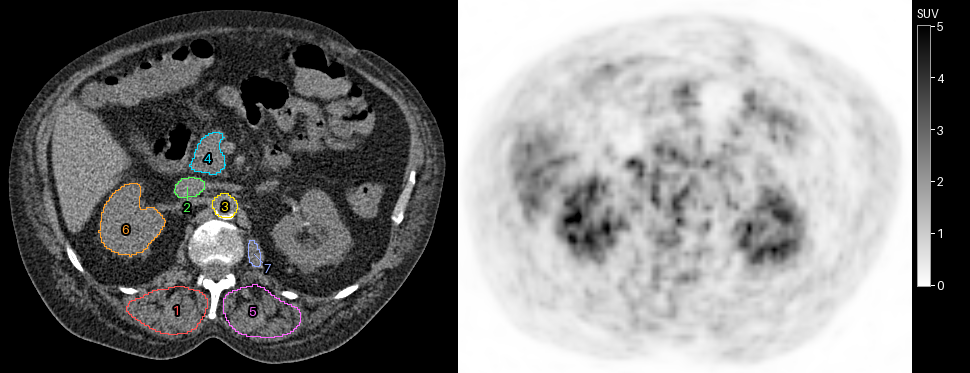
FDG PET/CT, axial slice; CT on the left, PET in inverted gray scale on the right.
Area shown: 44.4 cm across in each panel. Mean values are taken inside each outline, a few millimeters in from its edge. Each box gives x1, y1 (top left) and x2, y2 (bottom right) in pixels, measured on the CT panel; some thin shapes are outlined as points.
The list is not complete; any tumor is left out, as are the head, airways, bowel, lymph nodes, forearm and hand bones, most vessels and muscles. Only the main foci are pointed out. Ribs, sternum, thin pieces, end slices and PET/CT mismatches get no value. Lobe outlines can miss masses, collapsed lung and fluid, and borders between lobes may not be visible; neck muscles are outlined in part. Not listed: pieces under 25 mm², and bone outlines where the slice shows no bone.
Abdomen.
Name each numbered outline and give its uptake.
1: right paraspinal muscles, mean SUV 1.0
2: IVC, mean SUV 2.2
3: aorta, mean SUV 2.5
4: pancreas, mean SUV 2.1
5: left paraspinal muscles, mean SUV 0.8
6: right kidney, mean SUV 3.4
7: left psoas muscle
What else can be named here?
Left adrenal: x1=257 y1=181 x2=268 y2=191
Left kidney: x1=272 y1=190 x2=350 y2=266; mean SUV 3.0
Liver: x1=52 y1=101 x2=130 y2=231; mean SUV 1.9
Right psoas muscle: x1=177 y1=247 x2=184 y2=263
Vertebrae (parts of two levels): x1=192 y1=221 x2=234 y2=242 and x1=203 y1=255 x2=228 y2=260 and x1=228 y1=273 x2=234 y2=285 and x1=197 y1=275 x2=202 y2=285 and outline 205,280 213,281 215,284 221,280 228,280 230,283 227,288 223,288 219,292 214,317 209,317 212,294 211,290 203,285
Right ribs: x1=68 y1=244 x2=82 y2=269 and x1=120 y1=287 x2=134 y2=293
Left ribs: x1=394 y1=212 x2=402 y2=222 and x1=335 y1=284 x2=357 y2=297 and x1=283 y1=292 x2=297 y2=297
Increased uptake in or close to the left kidney lies at x1=289 y1=224 x2=292 y2=232, x1=313 y1=247 x2=320 y2=253 and x1=316 y1=212 x2=330 y2=220; brightest of these: peak above the display maximum of SUV 5. Increased uptake in or close to the right kidney lies at x1=106 y1=208 x2=123 y2=224, x1=127 y1=233 x2=135 y2=244 and x1=144 y1=223 x2=151 y2=234; brightest of these: peak above the display maximum of SUV 5.